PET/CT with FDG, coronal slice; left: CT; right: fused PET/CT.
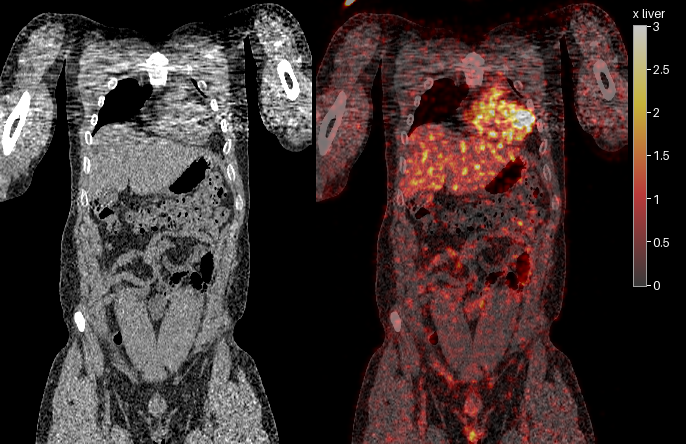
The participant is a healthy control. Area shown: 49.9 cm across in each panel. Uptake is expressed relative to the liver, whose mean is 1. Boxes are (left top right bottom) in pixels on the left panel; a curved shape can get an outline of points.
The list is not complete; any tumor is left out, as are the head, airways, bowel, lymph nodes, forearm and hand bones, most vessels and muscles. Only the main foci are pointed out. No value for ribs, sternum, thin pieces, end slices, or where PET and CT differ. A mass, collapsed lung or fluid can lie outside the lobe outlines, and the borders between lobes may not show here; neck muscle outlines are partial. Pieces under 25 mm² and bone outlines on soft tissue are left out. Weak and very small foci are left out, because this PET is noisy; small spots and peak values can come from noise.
The plane lies in the front part of the trunk.
Outlined structures:
- Gallbladder: (99 186 117 206); about 0.7 x liver
- Liver: (86 125 206 200); mean uptake on this slice 1.0 times the whole liver's mean
- Middle lobe of the right lung: (94 91 148 129); about 0.2 x liver
- Upper lobe of the right lung: (114 79 151 94)
- Stomach with its contents: (155 155 212 197); about 0.4 x liver
- Heart muscle: (197 108 213 131); peak above the display maximum of 3 x liver
- Right ventricle: (154 86 207 144); about 1.7 x liver
- Right iliopsoas muscle: (89 333 102 376); about 0.3 x liver
- Right iliac bone: (74 311 84 332); about 0.5 x liver
- Left humerus: (277 59 298 100); about 0.2 x liver
- Right humerus: (2 91 29 156); about 0.2 x liver
- Sternum: (145 51 168 85)
- Right ribs: (108 78 115 87) and (97 97 103 106) and (90 114 95 124) and (84 132 91 144) and (83 157 88 170) and (80 189 86 204)
- Left ribs: (197 81 206 88) and (212 100 217 109) and (221 119 226 129) and (224 139 231 153) and (228 164 234 178) and (236 195 242 207)
Focal uptake beside the right arm, where the CT shows air, at (28 0 38 5): peak above the display maximum of 3 x liver. Tracer in an arm vein, in the injection line or on the skin can give uptake in or beside an arm.